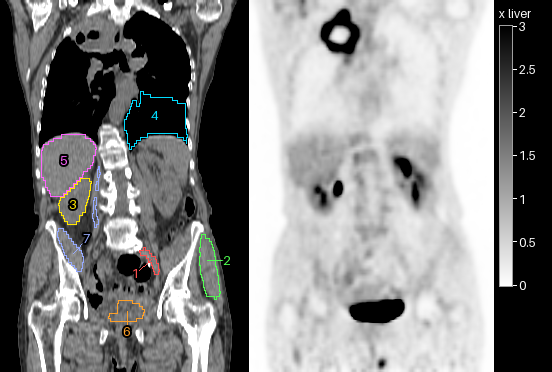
18F-FDG PET/CT, coronal reformat; CT on the left, PET in inverted gray scale on the right.
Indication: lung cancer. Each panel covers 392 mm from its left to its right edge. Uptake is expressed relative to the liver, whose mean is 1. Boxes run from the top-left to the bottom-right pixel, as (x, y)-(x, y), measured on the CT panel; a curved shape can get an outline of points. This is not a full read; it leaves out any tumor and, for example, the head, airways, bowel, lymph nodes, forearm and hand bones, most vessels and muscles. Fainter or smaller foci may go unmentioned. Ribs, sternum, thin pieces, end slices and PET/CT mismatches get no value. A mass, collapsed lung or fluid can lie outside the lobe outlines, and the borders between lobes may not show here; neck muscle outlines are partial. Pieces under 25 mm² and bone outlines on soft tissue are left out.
The plane lies in the middle of the trunk.
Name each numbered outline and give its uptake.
1: left iliac vein
2: left gluteus medius, mean uptake 0.5 times the liver's
3: right kidney
4: left lower lobe, mean uptake 0.3 times the liver's
5: liver, mean uptake on this slice 1.1 times the whole liver's mean
6: urinary bladder, peak above 3 times the liver's mean, the top of the scale
7: right iliopsoas, mean uptake 0.6 times the liver's
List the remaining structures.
Right adrenal gland: (88, 163)-(93, 171)
Left kidney: (137, 153)-(181, 218); mean uptake 1.8 times the liver's
Right lower lobe: (39, 75)-(113, 146); mean uptake 0.3 times the liver's
Right middle lobe: (47, 69)-(86, 83)
Left upper lobe: (124, 13)-(190, 102); mean uptake 0.2 times the liver's
Right upper lobe: (50, 38)-(91, 71); mean uptake 0.3 times the liver's
Spleen: (147, 134)-(188, 183); mean uptake 0.9 times the liver's
Stomach: (141, 141)-(147, 146)
Left atrium: (121, 84)-(128, 96)
Aorta: (109, 97)-(123, 124) and (121, 41)-(133, 49); mean uptake 0.8 times the liver's
Right iliac vein: (94, 250)-(97, 255)
Pulmonary artery: (130, 59)-(142, 68)
Right gluteus medius: (26, 231)-(50, 302); mean uptake 0.5 times the liver's
Left gluteus minimus: (189, 256)-(203, 302); mean uptake 0.4 times the liver's
Right gluteus minimus: outline (53, 256) (55, 256) (58, 263) (58, 283) (52, 296) (39, 302) (38, 297) (41, 297) (48, 287); mean uptake 0.4 times the liver's
Left iliopsoas: (161, 234)-(189, 271); mean uptake 0.4 times the liver's
Left psoas: outline (132, 159) (132, 162) (134, 163) (134, 165) (135, 166) (136, 171) (137, 172) (139, 172) (139, 174) (141, 175) (142, 180) (143, 181) (145, 181) (145, 187) (146, 188) (146, 190) (147, 191) (148, 196) (150, 200) (150, 202) (151, 203) (151, 208) (152, 209) (152, 212) (153, 213) (153, 237) (154, 238) (154, 240) (156, 241) (156, 249) (155, 250) (155, 252) (154, 252) (154, 250) (152, 249) (152, 247) (150, 243) (149, 238) (148, 237) (148, 234) (146, 230) (146, 225) (145, 224) (144, 219) (143, 218) (143, 216) (144, 215) (144, 209) (145, 208) (145, 206) (143, 202) (143, 197) (142, 196) (142, 194) (143, 193) (143, 188) (142, 187) (140, 187) (140, 184) (138, 183) (137, 178) (135, 177) (135, 166) (134, 165) (132, 165)
Left ilium and acetabulum: outline (193, 222) (200, 222) (203, 230) (199, 234) (194, 247) (188, 269) (186, 287) (189, 291) (189, 296) (186, 299) (185, 296) (173, 296) (169, 302) (164, 302) (161, 306) (160, 318) (158, 318) (159, 300) (168, 275) (179, 265) (191, 246); mean uptake 0.8 times the liver's
Left inferior pubic (ischiopubic) ramus: (135, 328)-(142, 343)
Right ilium and acetabulum: outline (50, 219) (54, 222) (56, 237) (63, 255) (66, 256) (68, 262) (77, 272) (80, 287) (85, 297) (86, 318) (84, 318) (82, 306) (78, 305) (74, 299) (71, 299) (70, 296) (59, 296) (56, 293) (60, 287) (59, 259) (53, 238) (45, 227) (46, 222) (49, 222); mean uptake 0.8 times the liver's
Right inferior pubic (ischiopubic) ramus: (99, 328)-(107, 343)
Left clavicle: (165, 3)-(170, 8)
Right clavicle: (67, 0)-(77, 5)
Left femur: (165, 294)-(215, 371); mean uptake 0.4 times the liver's
Right femur: (29, 294)-(79, 371); mean uptake 0.5 times the liver's
Left humerus: (196, 0)-(221, 21); mean uptake 0.2 times the liver's
Right humerus: (27, 0)-(50, 12); mean uptake 0.7 times the liver's
Right scapula: (32, 3)-(52, 30) and (59, 0)-(66, 8); mean uptake 0.8 times the liver's
Vertebrae (parts of 9 levels): (97, 0)-(140, 18) and (116, 19)-(122, 24) and (105, 125)-(109, 127) and (99, 131)-(123, 149) and (101, 147)-(127, 168) and (125, 169)-(131, 177) and (104, 172)-(111, 180) and (101, 181)-(115, 199) and (127, 181)-(138, 196) and (102, 197)-(114, 215) and (129, 200)-(139, 215) and (116, 219)-(129, 221) and (104, 222)-(136, 246); mean uptake 1.0 times the liver's
Right ribs: (87, 6)-(107, 15) and (64, 28)-(70, 37) and (52, 50)-(55, 58) and (46, 66)-(49, 74) and (42, 78)-(45, 87) and (41, 91)-(44, 96) and (39, 100)-(42, 108) and (37, 122)-(40, 133) and (36, 147)-(38, 155) and (36, 169)-(38, 177) and (42, 188)-(44, 193)
Left ribs: outline (140, 3) (144, 3) (145, 6) (149, 6) (150, 9) (153, 9) (153, 12) (157, 13) (158, 18) (155, 18) (154, 15) (148, 15) (147, 12) (143, 12) (142, 8) (137, 8) and (173, 28)-(178, 33) and (186, 47)-(190, 55) and (190, 63)-(194, 68) and (191, 72)-(194, 80) and (189, 81)-(191, 90) and (186, 97)-(189, 108) and (186, 119)-(189, 127) and (188, 138)-(191, 149) and (190, 159)-(193, 168) and (191, 178)-(194, 183)
On PET there is increased uptake at (100, 300)-(155, 321), in or next to the urinary bladder (peak above 3 times the liver's mean, the top of the scale). Increased uptake in or close to the left kidney lies at (145, 156)-(174, 202); peak above 3 times the liver's mean, the top of the scale. On PET there is increased uptake at (64, 184)-(77, 205) and (84, 181)-(93, 196), in or next to the right kidney (brightest of these: peak above 3 times the liver's mean, the top of the scale).
Increased uptake in the chest, right of the midline, next to the right upper lobe covers (70, 9)-(112, 65) (peak above 3 times the liver's mean, the top of the scale). A focus of increased uptake lies in the region below the hip bones, left of the midline, at (129, 359)-(135, 368); peak above 3 times the liver's mean, the top of the scale. Focal uptake at the level of the lower neck, 10 cm right of the midline, next to the right scapula and the right humerus, at (51, 0)-(55, 5): peak uptake 1.9 times the liver's mean. A focus of increased uptake lies at the level of the lower neck, 10 cm right of the midline, next to the right scapula, at (53, 13)-(55, 15); peak uptake 1.4 times the liver's mean.